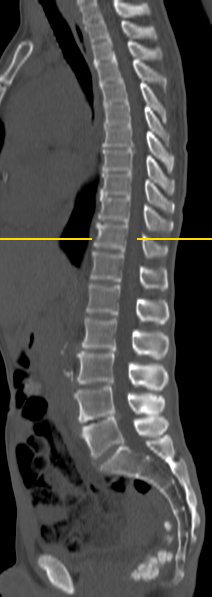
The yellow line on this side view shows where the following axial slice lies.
The line crosses the T11 vertebral body.
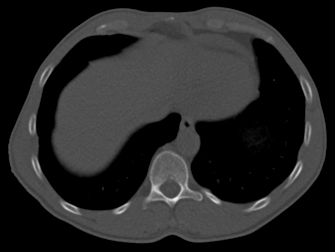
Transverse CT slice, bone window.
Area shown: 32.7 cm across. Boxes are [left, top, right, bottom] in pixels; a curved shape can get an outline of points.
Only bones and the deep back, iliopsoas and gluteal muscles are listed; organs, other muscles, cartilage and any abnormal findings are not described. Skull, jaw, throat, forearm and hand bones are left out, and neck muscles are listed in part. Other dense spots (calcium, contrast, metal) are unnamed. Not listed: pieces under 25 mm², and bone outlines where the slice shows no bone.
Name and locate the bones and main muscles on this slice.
T11 vertebra at [144, 152, 203, 208]. The left 7th rib is at [300, 76, 311, 100]. Left 8th rib at [304, 122, 311, 144]. Left 9th rib: [284, 161, 302, 187]. Left 10th rib at [246, 196, 269, 210]. Left 11th rib at [201, 190, 220, 204]. Right 7th rib at [39, 65, 52, 84]. Right 8th rib: [29, 113, 35, 133]. Right 9th rib at [32, 154, 40, 177]. Right 10th rib: [59, 201, 80, 214]. Right 11th rib at [112, 202, 130, 214]. Left deep back muscles at [176, 202, 234, 230]. Right deep back muscles: [113, 204, 168, 229].